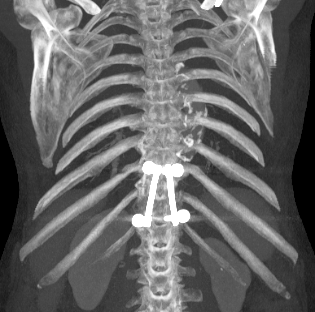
Thick-slab coronal CT projection of the posterior ribs.
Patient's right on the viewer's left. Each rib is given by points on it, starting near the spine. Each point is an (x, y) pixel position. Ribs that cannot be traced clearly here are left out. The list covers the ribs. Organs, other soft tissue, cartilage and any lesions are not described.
Right rib 2: (85, 30)
Left rib 2: (180, 6)
Right rib 3: (124, 20)
Left rib 3: (182, 17) (203, 18)
Right rib 4: (127, 39)
Left rib 4: (185, 34) (205, 32)
Right rib 5: (129, 58) (108, 61)
Left rib 5: (187, 54) (208, 52)
Right rib 6: (130, 78) (110, 81) (89, 92)
Left rib 6: (188, 75) (209, 73) (230, 83)
Right rib 7: (131, 99) (111, 103) (90, 115)
Left rib 7: (190, 97) (211, 98) (232, 107)
Right rib 8: (132, 122) (111, 127) (89, 140)
Left rib 8: (190, 120) (211, 123) (231, 134)
Right rib 9: (131, 142) (110, 155) (88, 168)
Left rib 9: (189, 144) (210, 154) (230, 168)
Right rib 10: (130, 169) (108, 186) (87, 201)
Left rib 10: (188, 168) (208, 184) (228, 201)
Right rib 11: (128, 199) (108, 218) (88, 240)
Left rib 11: (187, 198) (208, 213) (230, 235)
Right rib 12: (130, 233) (109, 251) (90, 266)
Left rib 12: (188, 230) (209, 250) (230, 270)